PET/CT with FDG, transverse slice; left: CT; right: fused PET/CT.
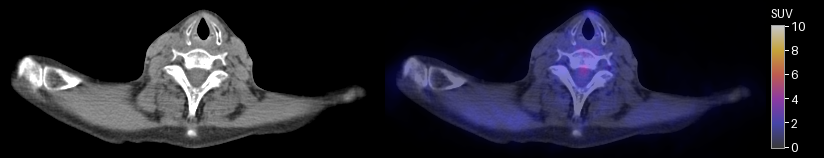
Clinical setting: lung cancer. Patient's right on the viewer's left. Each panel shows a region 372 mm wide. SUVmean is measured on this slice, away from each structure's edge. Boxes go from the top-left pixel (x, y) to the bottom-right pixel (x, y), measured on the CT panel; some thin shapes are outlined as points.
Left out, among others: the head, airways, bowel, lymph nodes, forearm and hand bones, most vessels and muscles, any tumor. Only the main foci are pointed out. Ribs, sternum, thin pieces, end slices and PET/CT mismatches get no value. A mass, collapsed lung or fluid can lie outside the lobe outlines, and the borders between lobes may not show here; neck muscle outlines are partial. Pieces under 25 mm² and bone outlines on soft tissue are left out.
Level of the lower cervical spine.
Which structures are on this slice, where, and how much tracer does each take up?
[{"structure": "left deep back muscles (part)", "location": "(201, 96) to (228, 123)", "uptake": "SUVmean about 1.0"}, {"structure": "right deep back muscles (part)", "location": "(158, 89) to (183, 121)", "uptake": "SUVmean about 0.9"}, {"structure": "right clavicle", "location": "(43, 68) to (80, 88)", "uptake": "SUVmean about 0.7"}, {"structure": "right scapula", "location": "(18, 59) to (42, 88)"}, {"structure": "cervical vertebrae (parts of two levels)", "location": "(172, 49) to (227, 68) and outline (166, 65) (177, 65) (194, 87) (202, 85) (217, 70) (227, 73) (227, 77) (200, 96) (193, 117) (189, 117) (188, 95) (174, 76) (164, 69)", "uptake": "SUVmean about 1.9"}]